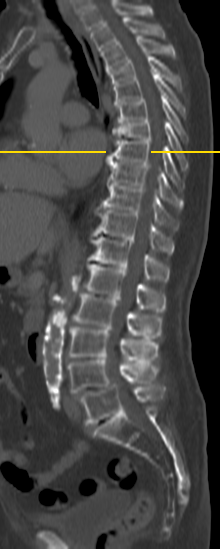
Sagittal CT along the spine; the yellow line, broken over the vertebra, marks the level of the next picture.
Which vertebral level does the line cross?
Level: T8.
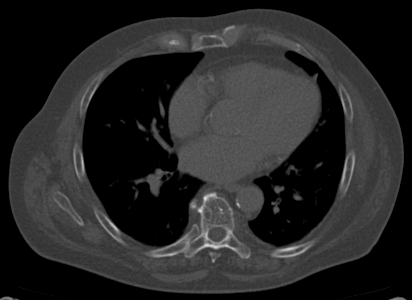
Transverse CT slice, bone window.
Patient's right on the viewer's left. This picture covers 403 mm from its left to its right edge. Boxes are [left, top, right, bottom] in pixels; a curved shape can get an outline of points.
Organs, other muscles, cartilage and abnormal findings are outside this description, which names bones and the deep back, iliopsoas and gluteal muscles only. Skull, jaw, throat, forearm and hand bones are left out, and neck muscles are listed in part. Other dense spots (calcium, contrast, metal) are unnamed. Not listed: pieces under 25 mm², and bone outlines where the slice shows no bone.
Labeled structures:
- Part of T7: [209, 252, 220, 260]
- T8 vertebra: [184, 193, 249, 257]
- Left 6th rib: [340, 86, 353, 122]
- Left 7th rib: [340, 152, 354, 197]
- Left 8th rib: [270, 241, 313, 257]
- Right 5th rib: [80, 73, 102, 115]
- Right 6th rib: [73, 146, 83, 180]
- Right 7th rib: outline 95,209 106,216 110,223 114,224 126,245 118,242 101,225 96,217
- Right 8th rib: outline 194,225 197,225 198,233 180,252 171,256 149,254 152,250 163,249 182,239 191,232
- Sternum: [191, 33, 228, 50]
- Right scapula: outline 56,192 61,193 68,199 81,219 81,225 55,201 54,194
- Left deep back muscles: [220, 252, 268, 271]
- Right deep back muscles: [163, 253, 206, 269]